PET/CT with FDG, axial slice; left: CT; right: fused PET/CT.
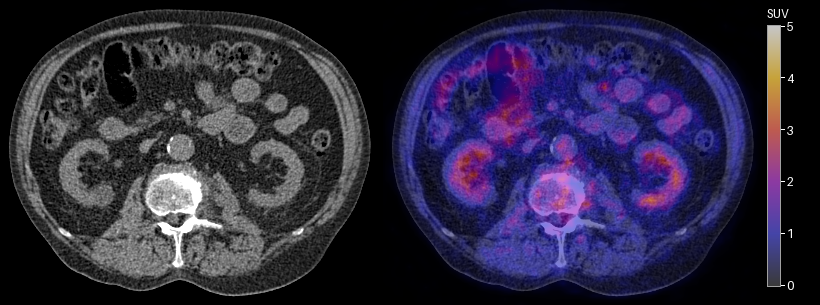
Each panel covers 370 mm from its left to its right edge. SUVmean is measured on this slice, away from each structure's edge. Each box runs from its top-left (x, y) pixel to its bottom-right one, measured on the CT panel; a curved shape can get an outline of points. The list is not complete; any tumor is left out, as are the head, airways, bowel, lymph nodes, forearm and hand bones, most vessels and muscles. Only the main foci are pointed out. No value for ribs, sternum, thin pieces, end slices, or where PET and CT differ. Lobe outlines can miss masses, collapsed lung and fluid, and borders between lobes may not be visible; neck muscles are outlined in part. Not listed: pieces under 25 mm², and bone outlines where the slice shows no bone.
Abdominal level.
Structures:
Left kidney: (249, 139) to (303, 206); mean SUV 1.9
Right kidney: (60, 139) to (114, 206); mean SUV 1.6
Pancreas: (135, 110) to (162, 129)
Aorta: (167, 134) to (194, 160); mean SUV 1.6
IVC: (140, 139) to (152, 152)
Left paraspinal muscles: (186, 230) to (259, 274); mean SUV 0.8
Right paraspinal muscles: (96, 235) to (172, 274); mean SUV 1.0
Left psoas muscle: (213, 178) to (237, 217); mean SUV 1.1
Right psoas muscle: (123, 185) to (142, 226); mean SUV 1.1
Vertebra: (146, 173) to (200, 215) and outline (192, 218) (220, 226) (193, 223) (191, 229) (180, 236) (182, 264) (175, 266) (175, 239) (172, 235) (164, 234) (160, 224) (163, 222) (179, 228); mean SUV 1.8
Right rib: (60, 228) to (69, 235)
Left rib: (295, 228) to (302, 234)